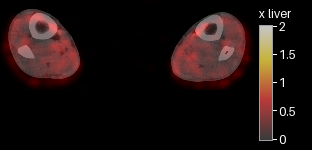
FDG PET/CT, axial slice; PET fused with CT.
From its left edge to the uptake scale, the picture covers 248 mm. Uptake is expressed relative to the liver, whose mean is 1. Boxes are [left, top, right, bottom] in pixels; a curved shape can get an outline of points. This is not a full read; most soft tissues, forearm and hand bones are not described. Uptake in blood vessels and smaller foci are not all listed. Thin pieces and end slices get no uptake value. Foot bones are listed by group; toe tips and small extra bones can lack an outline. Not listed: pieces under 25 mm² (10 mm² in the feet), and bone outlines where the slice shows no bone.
The slice passes through the lower legs.
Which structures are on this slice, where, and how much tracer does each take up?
On this slice:
- Left fibula: [219, 46, 233, 60]
- Right fibula: [18, 45, 33, 58]
- Left tibia: [195, 15, 223, 40]; about 0.2 x liver
- Right tibia: [29, 13, 57, 39]; about 0.3 x liver